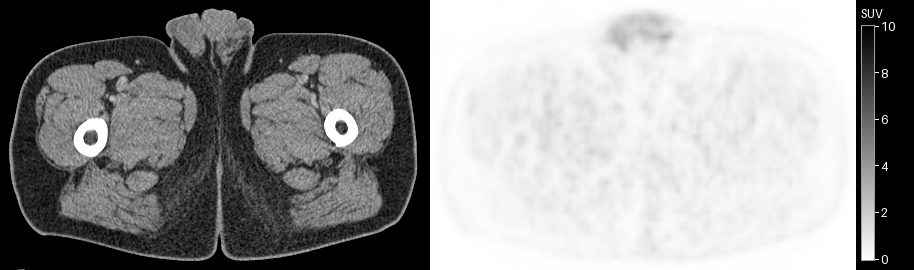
[18F]FDG PET/CT, axial view; CT on the left, PET in inverted gray scale on the right.
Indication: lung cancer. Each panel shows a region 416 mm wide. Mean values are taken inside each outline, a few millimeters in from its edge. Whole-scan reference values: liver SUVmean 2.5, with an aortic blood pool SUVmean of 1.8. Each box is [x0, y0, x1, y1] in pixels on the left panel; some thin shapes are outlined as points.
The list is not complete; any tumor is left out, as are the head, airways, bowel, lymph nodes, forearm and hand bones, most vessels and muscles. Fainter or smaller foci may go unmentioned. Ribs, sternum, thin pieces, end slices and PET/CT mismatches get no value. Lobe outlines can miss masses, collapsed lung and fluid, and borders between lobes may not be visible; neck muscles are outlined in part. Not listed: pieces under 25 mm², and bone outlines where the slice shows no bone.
Level of the upper thighs, below the pelvic bones.
[{"structure": "left gluteus maximus", "location": "[297, 162, 374, 225]", "uptake": "SUVmean 0.5"}, {"structure": "right gluteus maximus", "location": "[67, 172, 154, 228]", "uptake": "SUVmean 0.6"}, {"structure": "left femur", "location": "[324, 108, 357, 146]", "uptake": "SUVmean 0.5"}, {"structure": "right femur", "location": "[73, 118, 107, 156]", "uptake": "SUVmean 0.7"}]